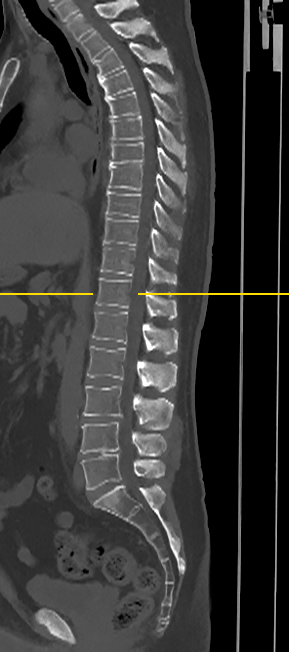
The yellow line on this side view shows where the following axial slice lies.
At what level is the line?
The line runs through the body of T12.
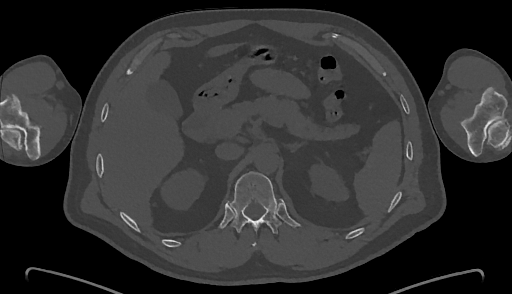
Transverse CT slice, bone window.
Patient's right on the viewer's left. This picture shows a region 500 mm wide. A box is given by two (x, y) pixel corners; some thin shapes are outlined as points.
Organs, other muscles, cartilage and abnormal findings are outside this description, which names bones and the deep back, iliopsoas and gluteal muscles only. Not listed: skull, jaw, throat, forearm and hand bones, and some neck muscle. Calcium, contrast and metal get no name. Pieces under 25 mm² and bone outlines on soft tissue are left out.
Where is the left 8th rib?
At (400, 95)-(408, 112).
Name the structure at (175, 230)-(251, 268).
Right deep back muscles.
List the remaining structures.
Right 10th rib: (120, 212)-(139, 231)
Left 12th rib: (276, 201)-(300, 226)
Right 8th rib: (101, 102)-(108, 120)
T12 vertebra: (230, 172)-(280, 233)
Right 9th rib: (97, 153)-(103, 177)
Left 10th rib: (388, 192)-(400, 211)
Left 11th rib: (345, 227)-(364, 238)
Right 12th rib: (218, 204)-(233, 228)
Left humerus: (462, 86)-(507, 154)
Right 11th rib: (161, 239)-(180, 246)
Left deep back muscles: (261, 229)-(342, 265)
Right humerus: (0, 94)-(42, 159)
Left 9th rib: (406, 141)-(411, 158)